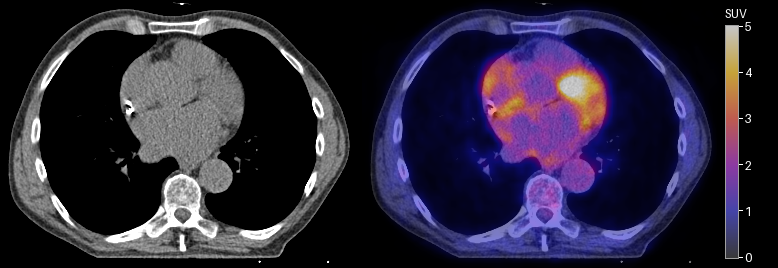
PET/CT with FDG, transverse slice; CT on the left, PET fused with CT on the right.
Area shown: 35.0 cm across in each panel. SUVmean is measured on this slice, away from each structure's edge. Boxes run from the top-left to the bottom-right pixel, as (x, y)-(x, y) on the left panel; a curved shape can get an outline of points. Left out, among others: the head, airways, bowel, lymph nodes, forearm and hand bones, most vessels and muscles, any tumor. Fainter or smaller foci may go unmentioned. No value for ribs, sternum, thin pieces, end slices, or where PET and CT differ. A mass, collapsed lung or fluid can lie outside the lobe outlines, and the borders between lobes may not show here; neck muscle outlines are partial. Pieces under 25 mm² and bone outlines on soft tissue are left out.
Thoracic level.
| Structure | Location | Uptake |
|---|---|---|
| lower lobe of the left lung | (205, 108)-(315, 228) | mean SUV 0.4 |
| lower lobe of the right lung | (42, 134)-(176, 233) | mean SUV 0.4 |
| middle lobe of the right lung | (40, 42)-(144, 148) | mean SUV 0.4 |
| upper lobe of the left lung | (203, 29)-(312, 128) | mean SUV 0.3 |
| upper lobe of the right lung | (72, 31)-(155, 53) | - |
| heart muscle | (199, 68)-(245, 122) | mean SUV 4.4 |
| left atrium | (137, 102)-(219, 156) | mean SUV 1.8 |
| right atrium | (119, 55)-(152, 111) | mean SUV 2.6 |
| right ventricle | (174, 42)-(219, 76) | mean SUV 1.6 |
| aorta | (146, 60)-(190, 99) and (199, 159)-(232, 193) | mean SUV 1.8 |
| left paraspinal muscles | (188, 231)-(236, 247) | mean SUV 0.8 |
| right paraspinal muscles | (140, 231)-(176, 247) | mean SUV 0.8 |
| sternum | (149, 22)-(197, 32) | - |
| vertebrae (parts of two levels) | (148, 174)-(216, 236) and (180, 234)-(184, 250) | mean SUV 1.5 |
| right ribs | (40, 54)-(65, 90) and (32, 119)-(39, 142) and (36, 159)-(45, 181) and (52, 196)-(75, 227) and outline (161, 207) (163, 213) (150, 225) (146, 233) (144, 232) (138, 238) (124, 241) (106, 239) (144, 225) (154, 218) | - |
| left ribs | (282, 51)-(302, 73) and (313, 99)-(322, 118) and (316, 135)-(322, 154) and (305, 174)-(315, 196) and (239, 225)-(279, 238) | - |